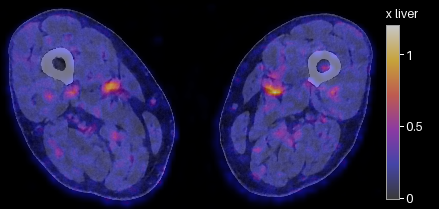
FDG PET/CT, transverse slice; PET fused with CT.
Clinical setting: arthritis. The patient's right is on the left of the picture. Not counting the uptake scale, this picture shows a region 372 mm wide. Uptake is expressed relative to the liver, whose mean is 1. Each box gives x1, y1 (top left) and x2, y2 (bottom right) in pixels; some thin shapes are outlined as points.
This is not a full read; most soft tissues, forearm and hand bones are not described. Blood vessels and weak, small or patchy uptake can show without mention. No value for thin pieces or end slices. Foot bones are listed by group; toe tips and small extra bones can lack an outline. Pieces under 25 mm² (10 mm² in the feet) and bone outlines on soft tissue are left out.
The slice passes through the thighs.
Outlined structures:
- Left femur: x1=308 y1=49 x2=341 y2=85; mean uptake 0.2 times the liver's
- Right femur: x1=41 y1=46 x2=74 y2=83; mean uptake 0.1 times the liver's